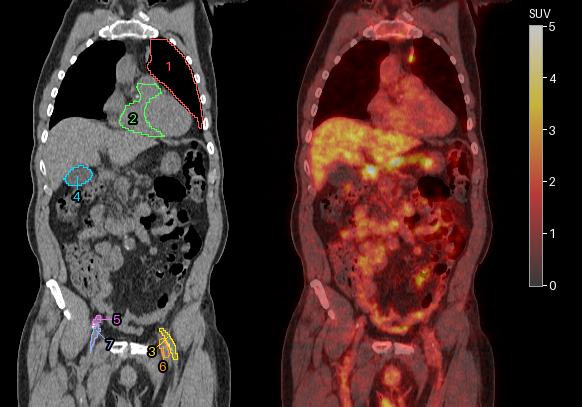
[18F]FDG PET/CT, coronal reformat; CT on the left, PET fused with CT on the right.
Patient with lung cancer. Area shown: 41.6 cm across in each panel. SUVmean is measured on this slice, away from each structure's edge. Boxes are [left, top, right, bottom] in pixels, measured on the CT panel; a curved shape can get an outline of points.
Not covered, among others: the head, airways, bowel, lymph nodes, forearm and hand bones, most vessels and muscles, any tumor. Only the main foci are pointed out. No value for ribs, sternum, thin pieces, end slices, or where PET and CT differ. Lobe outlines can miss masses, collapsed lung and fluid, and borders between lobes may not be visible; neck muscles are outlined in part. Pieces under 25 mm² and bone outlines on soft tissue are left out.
The plane lies in the front part of the trunk.
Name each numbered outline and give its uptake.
1: left upper lobe, SUVmean 0.5, well below the liver
2: right ventricle, SUVmean 2.1, below the liver
3: left external iliac or femoral artery, SUVmean 1.6, below the liver
4: gallbladder, SUVmean 0.6, well below the liver
5: right iliac or femoral artery
6: left femoral vein
7: right external iliac or femoral vein
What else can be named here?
Liver: [44, 118, 156, 188]; SUVmean 2.8
Right lower lobe: [49, 122, 55, 127]
Right middle lobe: [51, 84, 112, 121]; SUVmean 0.5, well below the liver
Right upper lobe: [61, 41, 123, 87]; SUVmean 0.5, well below the liver
Pancreas: [113, 176, 126, 202] and [139, 174, 150, 187]; SUVmean 1.7, below the liver
Stomach: [159, 152, 180, 173]; SUVmean 1.9; within 1 cm of its outline or inside it: peak SUV 4.5 in this picture
Myocardium: outline 159,94 173,96 187,109 191,116 191,123 184,134 166,136 160,130 152,127 150,122 147,121 145,115 147,103; SUVmean 1.4, below the liver
Right atrium: [103, 86, 124, 123]; SUVmean 1.6, below the liver
Left ventricle: [156, 99, 185, 132]; SUVmean 1.8, below the liver
Aorta: [115, 54, 134, 83] and [123, 233, 133, 248]; SUVmean 1.7, below the liver
Portal and splenic vein: [123, 180, 128, 187] and [101, 146, 104, 151] and [135, 180, 139, 183]
Pulmonary artery: [138, 75, 155, 83]
Right gluteus minimus: [48, 296, 56, 318]
Left iliopsoas: [173, 304, 198, 348]; SUVmean 0.8
Right iliopsoas: [60, 289, 90, 359]; SUVmean 0.9
Left pubic bone near the pubic tubercle: [131, 343, 149, 353]; SUVmean 1.2
Right ilium: outline 48,279 55,281 62,296 62,303 69,313 69,318 66,318 63,314 63,309 57,305 54,294 51,293 51,289 46,284; SUVmean 1.3
Right pubic bone near the pubic tubercle: [108, 341, 126, 353]; SUVmean 1.8
Left clavicle: [139, 13, 147, 22]
Sternum: [110, 19, 144, 38]
Right ribs: [98, 30, 100, 35] and [86, 39, 91, 46] and [70, 56, 75, 63] and [58, 71, 64, 80] and [51, 88, 56, 97] and [47, 105, 51, 115] and [42, 131, 46, 142] and [39, 159, 44, 173]
Left ribs: [152, 28, 156, 37] and [170, 39, 175, 44] and [186, 56, 191, 63] and [194, 75, 198, 82] and [200, 96, 203, 102] and [203, 118, 207, 128] and [208, 143, 213, 153]